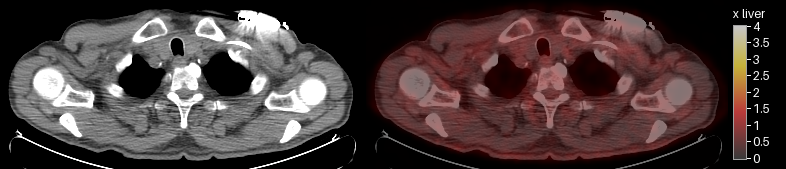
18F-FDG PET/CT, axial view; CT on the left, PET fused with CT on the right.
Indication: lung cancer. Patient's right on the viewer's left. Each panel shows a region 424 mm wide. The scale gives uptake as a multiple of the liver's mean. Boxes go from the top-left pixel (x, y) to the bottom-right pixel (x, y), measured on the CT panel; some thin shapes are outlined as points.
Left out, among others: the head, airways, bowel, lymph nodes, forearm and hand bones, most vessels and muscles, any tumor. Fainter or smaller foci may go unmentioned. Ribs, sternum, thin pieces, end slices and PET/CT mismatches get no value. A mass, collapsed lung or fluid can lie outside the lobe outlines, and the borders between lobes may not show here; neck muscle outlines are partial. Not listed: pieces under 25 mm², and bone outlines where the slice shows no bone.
Lower neck and top of the chest.
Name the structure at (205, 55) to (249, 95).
Left upper lobe, mean uptake 0.2 times the liver's.
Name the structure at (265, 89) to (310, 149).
Left scapula, mean uptake 0.5 times the liver's.
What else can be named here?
Left thyroid lobe: (177, 33) to (196, 55)
Left humerus: (295, 77) to (326, 108); mean uptake 0.2 times the liver's
Left deep back muscles: (189, 106) to (212, 130); mean uptake 0.5 times the liver's
Right humerus: (33, 67) to (66, 101); mean uptake 0.2 times the liver's
Right scapula: (49, 83) to (93, 136); mean uptake 0.5 times the liver's
Right clavicle: (131, 19) to (166, 43); mean uptake 0.6 times the liver's
Left clavicle: (196, 19) to (225, 42); mean uptake 0.6 times the liver's
Vertebrae (parts of two levels): (171, 67) to (197, 90) and outline (170, 93) (182, 101) (201, 97) (190, 106) (185, 117) (186, 125) (184, 127) (181, 126) (181, 114) (178, 106) (167, 97) and (194, 94) to (201, 97) and (206, 101) to (215, 110) and (155, 103) to (161, 107); mean uptake 0.7 times the liver's
Right ribs: (117, 44) to (131, 71) and (107, 84) to (123, 96)
Right deep back muscles: (154, 103) to (178, 128); mean uptake 0.5 times the liver's
Right upper lobe: (121, 56) to (161, 97); mean uptake 0.3 times the liver's
Right thyroid lobe: (159, 34) to (176, 58)
Left ribs: outline (223, 37) (235, 42) (236, 48) (245, 60) (246, 65) (232, 60) (227, 47) (219, 40) and (250, 75) to (266, 93) and (216, 100) to (225, 108)